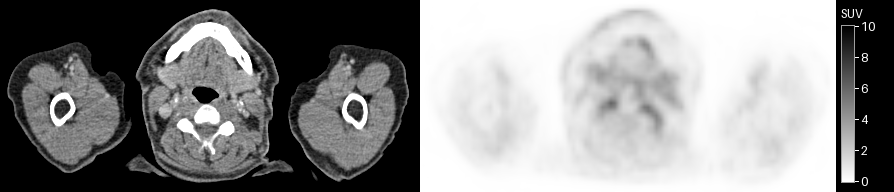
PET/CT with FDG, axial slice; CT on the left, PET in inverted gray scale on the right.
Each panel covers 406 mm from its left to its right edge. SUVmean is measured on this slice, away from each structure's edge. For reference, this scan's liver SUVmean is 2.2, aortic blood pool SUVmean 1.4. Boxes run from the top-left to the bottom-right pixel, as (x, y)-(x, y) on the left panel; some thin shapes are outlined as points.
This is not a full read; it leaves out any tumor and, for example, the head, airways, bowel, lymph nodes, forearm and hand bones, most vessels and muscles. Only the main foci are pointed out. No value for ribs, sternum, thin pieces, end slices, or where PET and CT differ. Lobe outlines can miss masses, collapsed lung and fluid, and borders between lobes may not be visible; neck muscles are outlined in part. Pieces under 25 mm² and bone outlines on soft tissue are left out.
Level of the middle cervical spine.
| Structure | Location | Uptake |
|---|---|---|
| left humerus | (343, 93)-(366, 128) | mean SUV 0.8 |
| right humerus | (50, 92)-(74, 125) | mean SUV 0.8 |
| cervical vertebrae (parts of two levels) | (196, 104)-(218, 122) and (178, 120)-(191, 126) and (221, 121)-(232, 129) and (179, 124)-(217, 152) and (219, 129)-(232, 134) | - |
There is a focus of increased uptake at the level of the middle of the neck, right of the midline, next to the spine (SUV up to 5.9 here), at (178, 90)-(199, 117). An area of increased uptake lies at the level of the middle of the neck, left of the midline, in front of the spine, covering (170, 65)-(256, 132); SUV up to 5.3 here. There is a focus of increased uptake at the level of the middle of the neck, over 4 cm in front of the spine (SUV up to 4.5 here), at (218, 39)-(233, 59).